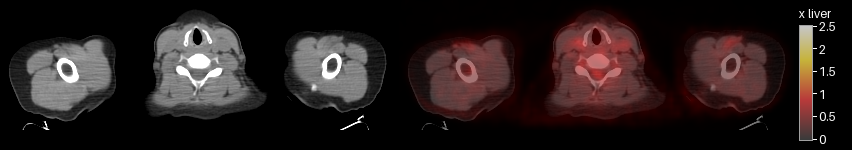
[18F]FDG PET/CT, axial view; CT on the left, PET fused with CT on the right.
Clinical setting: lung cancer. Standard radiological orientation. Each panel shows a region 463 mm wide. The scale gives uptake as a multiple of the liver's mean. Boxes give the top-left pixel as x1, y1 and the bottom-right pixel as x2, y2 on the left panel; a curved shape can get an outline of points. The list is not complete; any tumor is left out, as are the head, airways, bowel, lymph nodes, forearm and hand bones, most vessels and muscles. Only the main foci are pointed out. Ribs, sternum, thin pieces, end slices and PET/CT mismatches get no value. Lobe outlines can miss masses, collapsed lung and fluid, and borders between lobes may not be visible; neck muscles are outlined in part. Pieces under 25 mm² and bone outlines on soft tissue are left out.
Level of the lower cervical spine.
The left deep back muscles (part) are at x1=203 y1=84 x2=220 y2=98. Right deep back muscles (part) at x1=172 y1=82 x2=189 y2=97. Left humerus, x1=322 y1=53 x2=340 y2=78, mean uptake 0.3 times the liver's. Right humerus, x1=57 y1=58 x2=77 y2=82, mean uptake 0.4 times the liver's. Cervical vertebrae (parts of two levels): x1=188 y1=54 x2=209 y2=67 and x1=176 y1=66 x2=189 y2=75 and x1=206 y1=68 x2=221 y2=77 and x1=199 y1=79 x2=205 y2=86.